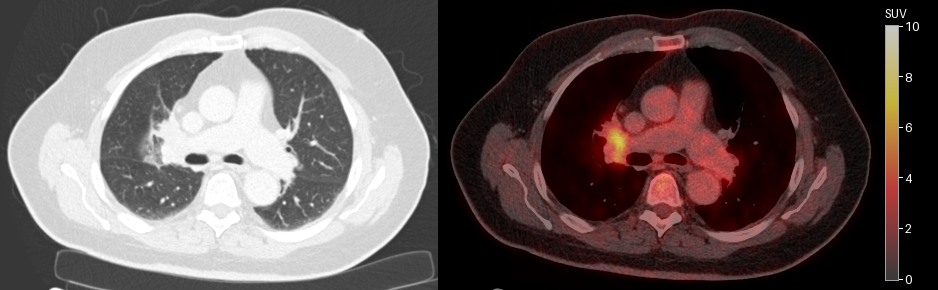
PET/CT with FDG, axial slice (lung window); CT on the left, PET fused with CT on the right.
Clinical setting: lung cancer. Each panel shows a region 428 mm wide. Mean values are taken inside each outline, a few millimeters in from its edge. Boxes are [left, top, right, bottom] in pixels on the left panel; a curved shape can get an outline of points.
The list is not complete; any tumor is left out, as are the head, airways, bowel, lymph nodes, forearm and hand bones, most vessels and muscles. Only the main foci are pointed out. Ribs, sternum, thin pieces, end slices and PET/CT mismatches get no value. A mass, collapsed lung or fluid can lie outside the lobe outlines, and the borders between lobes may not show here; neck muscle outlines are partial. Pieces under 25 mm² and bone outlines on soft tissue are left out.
Chest.
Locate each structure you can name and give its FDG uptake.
Anatomy and uptake:
- Left lower lobe: [254, 177, 344, 230]; SUVmean 0.9
- Right lower lobe: [100, 157, 202, 219]; SUVmean 0.8
- Left upper lobe: [245, 47, 352, 182]; SUVmean 0.5
- Right upper lobe: [100, 52, 221, 173] and [182, 167, 189, 171]; SUVmean 0.7
- Aorta: [199, 86, 233, 120] and [243, 171, 278, 205]; SUVmean 2.5
- Pulmonary artery: outline 247,83 262,87 258,125 275,138 289,157 289,170 284,174 274,174 263,168 242,146 233,150 213,150 188,145 188,138 231,119 240,86; SUVmean 2.5
- Left deep back muscles: [223, 226, 259, 251]; SUVmean 1.0
- Right deep back muscles: [179, 223, 213, 247]; SUVmean 1.0
- Left scapula: [341, 168, 384, 217]
- Right scapula: outline 64,164 69,165 75,171 84,188 86,203 99,217 108,223 107,228 84,204 81,186 73,177 62,170 61,167
- Sternum: [211, 35, 242, 49]
- Vertebra: [205, 174, 238, 205] and [197, 211, 238, 236]; SUVmean 3.3
- Right ribs: outline 156,54 158,54 156,55 158,60 153,59 130,78 129,82 122,87 107,116 102,117 106,104 110,102 122,81 140,64 150,60 and [93, 166, 107, 202] and [120, 214, 152, 231]
- Left ribs: [340, 95, 355, 128] and [347, 160, 359, 196] and outline 327,220 329,220 318,231 298,240 279,237 276,239 262,231 276,234 306,231
There is a focus of increased uptake in the chest, right of the midline (peak SUV 7.3 in this picture), at [165, 128, 184, 162].